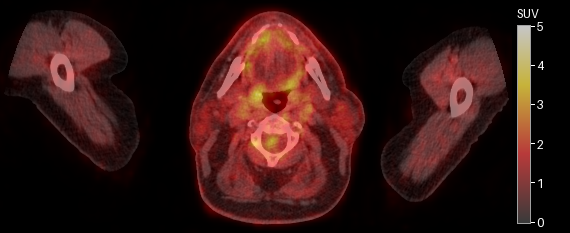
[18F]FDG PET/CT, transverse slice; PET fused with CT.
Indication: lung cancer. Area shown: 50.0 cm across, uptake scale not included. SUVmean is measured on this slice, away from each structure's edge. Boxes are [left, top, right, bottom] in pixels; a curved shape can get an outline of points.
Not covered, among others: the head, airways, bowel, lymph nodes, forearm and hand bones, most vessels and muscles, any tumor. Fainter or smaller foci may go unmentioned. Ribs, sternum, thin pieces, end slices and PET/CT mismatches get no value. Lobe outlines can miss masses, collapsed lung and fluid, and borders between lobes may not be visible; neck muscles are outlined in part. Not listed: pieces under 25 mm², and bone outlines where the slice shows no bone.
Level of the upper cervical spine.
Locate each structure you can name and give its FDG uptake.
[{"structure": "left humerus", "location": "[450, 76, 472, 116]", "uptake": "SUVmean about 0.9"}, {"structure": "right humerus", "location": "[50, 52, 73, 90]", "uptake": "SUVmean about 1.0"}, {"structure": "cervical vertebra", "location": "outline 272,115 287,121 292,132 298,129 292,122 300,124 296,143 273,166 252,143 251,135 257,125 248,124 252,119 260,122", "uptake": "SUVmean about 1.9"}]
There is a focus of increased uptake at the level of the upper neck, right of the midline, in front of the spine (peak SUV 3.8 in this picture), at [253, 90, 261, 100]. There is a focus of increased uptake at the level of the upper neck, over 4 cm in front of the spine (peak SUV 3.6 in this picture), at [261, 37, 266, 41].